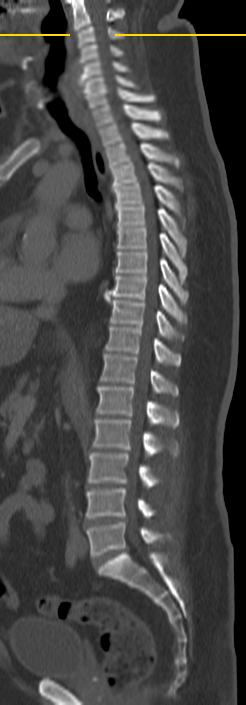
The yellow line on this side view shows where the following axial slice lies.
The slice is at C3.
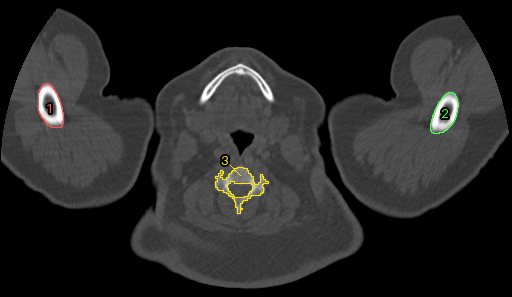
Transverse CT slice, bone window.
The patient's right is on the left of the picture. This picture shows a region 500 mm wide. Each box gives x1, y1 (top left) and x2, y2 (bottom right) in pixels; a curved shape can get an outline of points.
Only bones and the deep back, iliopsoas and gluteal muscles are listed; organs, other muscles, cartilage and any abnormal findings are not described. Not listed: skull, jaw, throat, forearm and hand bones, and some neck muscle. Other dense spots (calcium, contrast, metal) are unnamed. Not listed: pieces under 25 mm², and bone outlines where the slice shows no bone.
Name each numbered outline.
1: right humerus
2: left humerus
3: C3 vertebra